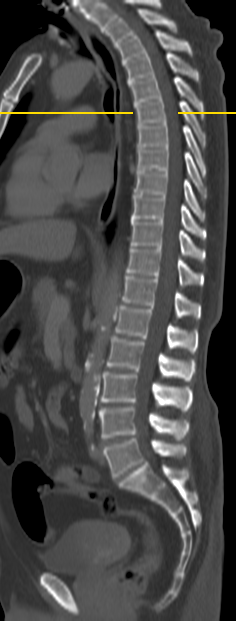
Sagittal CT along the spine; the yellow line, broken over the vertebra, marks the level of the next picture.
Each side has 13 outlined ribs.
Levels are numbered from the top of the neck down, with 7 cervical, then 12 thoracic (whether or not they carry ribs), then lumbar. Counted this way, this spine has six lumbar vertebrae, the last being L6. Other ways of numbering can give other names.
The line runs through the body of T6.
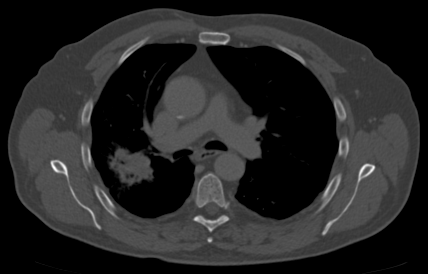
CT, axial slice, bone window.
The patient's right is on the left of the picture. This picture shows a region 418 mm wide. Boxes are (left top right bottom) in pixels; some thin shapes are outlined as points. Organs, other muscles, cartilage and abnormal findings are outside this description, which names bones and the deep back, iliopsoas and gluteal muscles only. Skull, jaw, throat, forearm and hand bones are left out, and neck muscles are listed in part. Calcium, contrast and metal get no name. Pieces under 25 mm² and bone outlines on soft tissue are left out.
T6: (196 173 225 208) and (193 216 228 231). The left rib 3 is at (278 45 304 64). Left rib 4 at (335 97 344 121). Left rib 5: (339 137 347 158). The left rib 6 is at (316 174 340 212). Right rib 3 at (118 39 146 66). The right rib 4 is at (82 101 92 126). The right rib 5 is at (82 145 90 170). The right rib 6 is at (94 187 118 218). The sternum is at (199 31 229 43). The left scapula is at outline 366,163 372,164 374,170 359,182 355,195 346,210 323,233 327,223 337,217 349,202 355,189 359,170. Right scapula: outline 52,160 59,160 66,166 69,183 76,197 93,212 99,227 94,223 90,213 72,195 66,177 53,170 50,164. Left paraspinal muscles at (216 224 258 243). Right paraspinal muscles: (167 224 204 243).